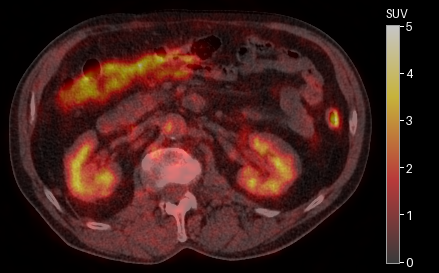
18F-FDG PET/CT, transverse slice; PET fused with CT.
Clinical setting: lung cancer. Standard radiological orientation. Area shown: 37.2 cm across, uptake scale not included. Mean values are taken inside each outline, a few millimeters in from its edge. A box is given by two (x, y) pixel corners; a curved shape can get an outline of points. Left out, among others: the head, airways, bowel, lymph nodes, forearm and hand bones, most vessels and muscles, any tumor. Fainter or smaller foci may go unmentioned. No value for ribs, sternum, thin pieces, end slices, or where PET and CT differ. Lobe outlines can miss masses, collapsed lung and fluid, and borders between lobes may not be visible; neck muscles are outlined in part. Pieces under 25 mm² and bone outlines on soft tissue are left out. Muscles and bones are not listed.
Abdominal level.
| Structure | Location | Uptake |
|---|---|---|
| left kidney | (236, 132)-(301, 195) | SUVmean about 2.2 |
| right kidney | (64, 129)-(121, 201) | SUVmean about 2.4 |
| pancreas | (116, 91)-(164, 122) | SUVmean about 0.9 |
| aorta | (159, 112)-(186, 138) | SUVmean about 1.6 |
| inferior vena cava | (131, 123)-(144, 136) | - |